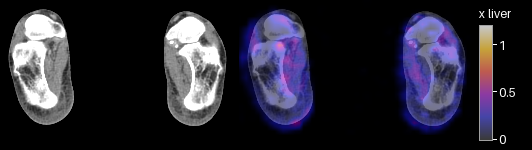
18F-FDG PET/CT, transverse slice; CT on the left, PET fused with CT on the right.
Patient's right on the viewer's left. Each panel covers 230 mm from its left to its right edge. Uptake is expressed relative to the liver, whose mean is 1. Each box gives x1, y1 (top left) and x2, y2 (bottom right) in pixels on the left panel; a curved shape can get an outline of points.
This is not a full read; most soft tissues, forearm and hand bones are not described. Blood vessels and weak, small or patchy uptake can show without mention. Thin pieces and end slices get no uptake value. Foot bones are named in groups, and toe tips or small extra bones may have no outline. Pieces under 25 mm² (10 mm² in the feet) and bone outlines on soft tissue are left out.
Ankle or foot level.
Structures:
- Left tarsal bones: x1=167 y1=17 x2=219 y2=110; mean uptake 0.1 times the liver's
- Right tarsal bones: x1=13 y1=14 x2=63 y2=108; mean uptake 0.2 times the liver's